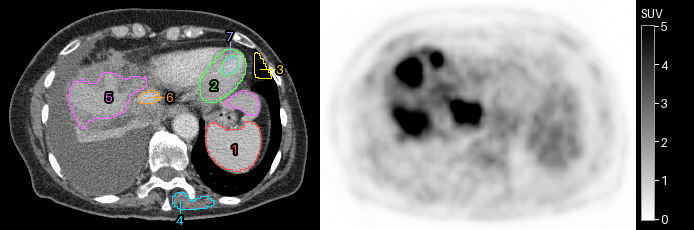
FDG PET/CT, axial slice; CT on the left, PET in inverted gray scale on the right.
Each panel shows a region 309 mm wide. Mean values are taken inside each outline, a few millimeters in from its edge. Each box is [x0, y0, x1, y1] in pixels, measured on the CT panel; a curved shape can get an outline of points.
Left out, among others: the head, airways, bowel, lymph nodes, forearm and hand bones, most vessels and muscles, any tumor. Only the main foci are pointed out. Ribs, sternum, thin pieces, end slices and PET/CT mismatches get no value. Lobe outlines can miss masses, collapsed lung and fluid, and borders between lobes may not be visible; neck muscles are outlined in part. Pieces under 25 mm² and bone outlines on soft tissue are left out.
Level of the lung bases and upper abdomen.
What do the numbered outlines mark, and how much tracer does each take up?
1: spleen, mean SUV 2.4
2: heart muscle
3: upper lobe of the left lung
4: left paraspinal muscles, mean SUV 1.0
5: liver, mean SUV 2.8 outside the focus
6: IVC
7: left ventricle
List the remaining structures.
Lower lobe of the left lung: outline 272,78 276,83 280,119 279,145 273,162 253,188 240,194 220,194 203,182 192,162 200,121 203,123 203,148 209,160 218,169 232,175 251,172 266,157 272,135 269,101 252,87 258,79; mean SUV 0.8
Stomach with its contents: [212, 106, 236, 126]
Right ventricle: [157, 47, 223, 85]; mean SUV 1.5
Aorta: [172, 112, 197, 138]; mean SUV 2.4
Right paraspinal muscles: [126, 190, 162, 206]; mean SUV 0.9
Vertebrae (parts of two levels): [149, 132, 188, 169] and [138, 176, 194, 197] and [163, 200, 169, 209]; mean SUV 2.2
Right ribs: [61, 39, 79, 52] and [44, 72, 54, 86] and [43, 104, 48, 122] and [49, 153, 60, 175] and [95, 196, 119, 202]
Left ribs: [235, 33, 253, 46] and [269, 67, 280, 83] and [280, 109, 285, 125] and [271, 152, 280, 172] and [220, 196, 239, 203]
There is a focus of increased uptake in the lower chest or upper abdomen, right of the midline (peak above the display maximum of SUV 5), at [109, 51, 123, 68]. Focal uptake at the edge of the liver, at [73, 105, 109, 136]: peak above the display maximum of SUV 5.
There is increased uptake at [75, 57, 102, 88] and [128, 98, 161, 125] (highest among them: peak above the display maximum of SUV 5).